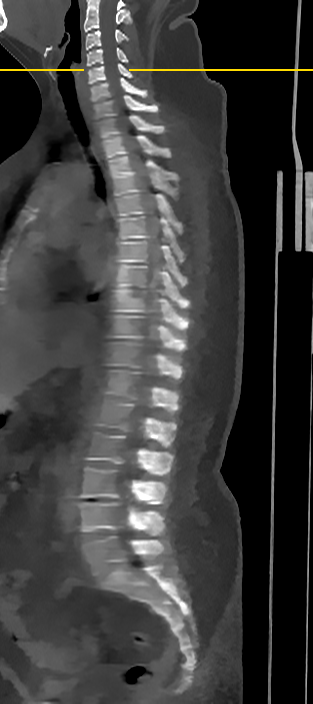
The yellow line on this side view shows where the following axial slice lies.
Level: C5.
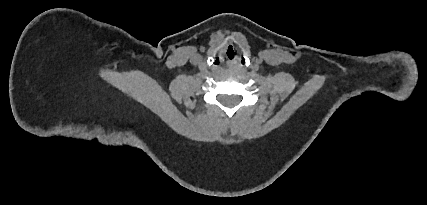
Transverse CT slice, soft-tissue window.
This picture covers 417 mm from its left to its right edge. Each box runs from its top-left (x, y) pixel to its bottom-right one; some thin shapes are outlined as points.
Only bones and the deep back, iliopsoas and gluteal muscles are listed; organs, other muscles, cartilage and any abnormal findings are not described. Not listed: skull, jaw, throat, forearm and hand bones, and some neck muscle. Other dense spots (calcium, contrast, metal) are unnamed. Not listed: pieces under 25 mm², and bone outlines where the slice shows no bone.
Anatomy:
- C5 vertebra: (202, 78) to (259, 118)